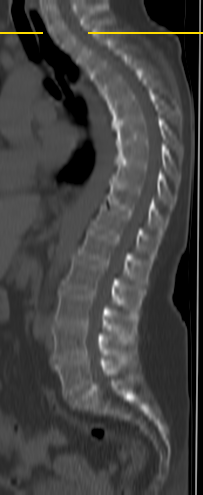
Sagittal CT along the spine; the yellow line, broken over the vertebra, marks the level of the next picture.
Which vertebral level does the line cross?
The line runs through the body of T2.
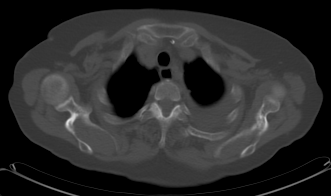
Transverse CT slice, bone window.
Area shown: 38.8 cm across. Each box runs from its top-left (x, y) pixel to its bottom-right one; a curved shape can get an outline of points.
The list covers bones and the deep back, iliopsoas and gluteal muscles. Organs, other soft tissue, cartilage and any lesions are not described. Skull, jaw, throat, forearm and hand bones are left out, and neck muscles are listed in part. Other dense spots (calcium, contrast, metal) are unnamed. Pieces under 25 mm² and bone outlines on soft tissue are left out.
The T2 vertebra is at (154, 84) to (179, 101). The part of T3 is at outline (175, 106) (179, 106) (186, 120) (173, 119) (165, 128) (164, 141) (161, 145) (162, 129) (165, 124) (161, 118) (167, 118) and (140, 104) to (159, 121). Part of T4: (182, 130) to (187, 135). Left 1st rib: (202, 48) to (218, 71). Left 2nd rib: (230, 88) to (238, 101). The left 3rd rib is at (227, 110) to (236, 122) and (182, 104) to (190, 115). The left 4th rib is at (188, 126) to (222, 139). Right 1st rib at (115, 36) to (133, 67). Right 2nd rib: (94, 87) to (106, 103). Right 3rd rib: (107, 115) to (122, 124) and (142, 101) to (151, 111). Sternum: (146, 24) to (189, 39). Left clavicle at (180, 33) to (199, 46). Right clavicle at (137, 32) to (156, 44). Left humerus: (267, 83) to (286, 103). Right humerus: (41, 73) to (69, 107). The left scapula is at outline (266, 96) (280, 104) (279, 108) (266, 116) (270, 127) (259, 139) (254, 150) (243, 155) (242, 151) (257, 138) (256, 133) (228, 144) (225, 141) (251, 124) (254, 112). Right scapula at outline (70, 96) (77, 103) (91, 107) (88, 115) (90, 123) (81, 118) (73, 123) (73, 130) (89, 146) (90, 151) (81, 149) (76, 138) (64, 128) (69, 113) (56, 108). The left deep back muscles are at (167, 123) to (188, 147). Right deep back muscles at (136, 120) to (159, 145).